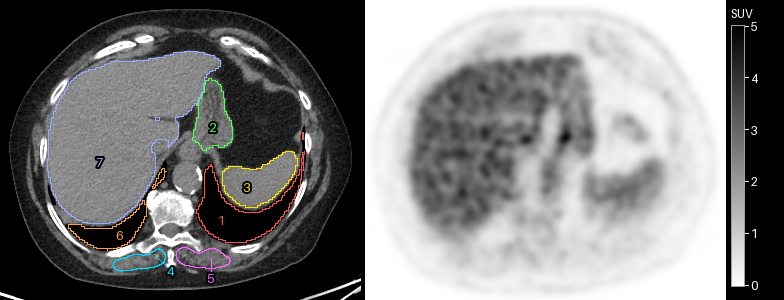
FDG PET/CT, axial slice; left: CT; right: PET, darker meaning more uptake.
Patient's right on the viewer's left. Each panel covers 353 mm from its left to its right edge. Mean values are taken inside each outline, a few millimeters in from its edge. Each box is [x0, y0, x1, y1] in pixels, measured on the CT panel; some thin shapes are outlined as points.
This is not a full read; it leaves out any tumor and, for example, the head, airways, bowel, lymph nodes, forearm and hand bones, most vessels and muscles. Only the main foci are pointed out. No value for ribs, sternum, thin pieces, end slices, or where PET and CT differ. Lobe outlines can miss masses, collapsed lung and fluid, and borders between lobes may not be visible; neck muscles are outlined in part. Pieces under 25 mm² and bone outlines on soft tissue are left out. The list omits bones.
Level of the lung bases and upper abdomen.
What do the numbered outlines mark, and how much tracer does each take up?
1: lower lobe of the left lung, mean SUV 0.9
2: stomach with its contents, mean SUV 2.7; in or next to it: SUV up to 4.8 here
3: spleen, mean SUV 2.2
4: right paraspinal muscles, mean SUV 0.8
5: left paraspinal muscles, mean SUV 0.8
6: lower lobe of the right lung, mean SUV 1.1
7: liver, mean SUV 3.0
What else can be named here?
Aorta: [173, 161, 201, 193]; mean SUV 2.4
IVC: [152, 140, 167, 153]